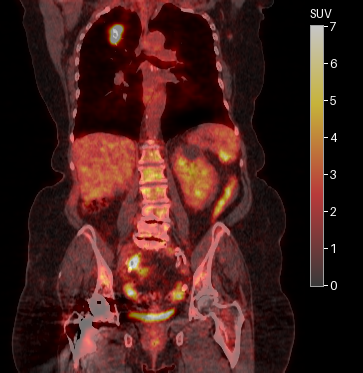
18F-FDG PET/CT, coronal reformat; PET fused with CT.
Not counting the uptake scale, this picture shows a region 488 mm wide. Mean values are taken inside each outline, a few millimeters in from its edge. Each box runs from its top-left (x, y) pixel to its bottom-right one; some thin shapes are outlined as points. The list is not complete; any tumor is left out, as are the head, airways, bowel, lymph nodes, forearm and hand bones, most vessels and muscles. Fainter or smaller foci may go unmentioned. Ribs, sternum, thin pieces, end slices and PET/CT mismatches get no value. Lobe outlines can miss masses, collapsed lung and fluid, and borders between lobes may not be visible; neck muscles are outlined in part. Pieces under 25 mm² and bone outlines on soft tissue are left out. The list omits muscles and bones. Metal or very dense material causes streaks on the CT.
The plane lies in the middle of the trunk.
| Structure | Location | Uptake |
|---|---|---|
| right adrenal gland | (132, 156) to (134, 166) | - |
| urinary bladder | (154, 307) to (160, 314) | - |
| left kidney | (171, 146) to (217, 209) | SUVmean 2.9 |
| liver | (73, 133) to (134, 200) | SUVmean 2.9 |
| left lower lobe | (161, 67) to (232, 141) | SUVmean 0.6 |
| right lower lobe | (73, 66) to (143, 140) | SUVmean 0.6 |
| right middle lobe | (79, 73) to (84, 74) | - |
| left upper lobe | (149, 4) to (215, 74) | SUVmean 0.6 |
| right upper lobe | (78, 7) to (140, 72) | SUVmean 0.6 |
| spleen | (188, 124) to (238, 153) | SUVmean 2.6 |
| left atrium | (144, 77) to (154, 87) | - |
| aorta | (145, 90) to (166, 138) and (147, 32) to (164, 51) | SUVmean 2.0 |
| left iliac artery | (174, 247) to (187, 265) | - |
| left iliac vein | (162, 246) to (173, 256) and (181, 264) to (188, 275) | SUVmean 2.8 |
| right iliac vein | (117, 244) to (131, 267) | - |
| pulmonary artery | (160, 51) to (174, 61) | SUVmean 2.0 |
On PET there is increased uptake at (178, 159) to (196, 175), (194, 189) to (200, 196) and (201, 171) to (206, 173), in or next to the left kidney (highest among them: peak SUV 5.7 in this picture).
There is a focus of increased uptake in the right lung field, in or next to the right upper lobe (peak above SUV 7, the top of the scale), at (109, 24) to (122, 44).
Further areas of uptake in the abdomen or pelvis: (129, 309) to (173, 321), (127, 253) to (139, 269), (215, 187) to (229, 213), (125, 285) to (135, 297), (174, 291) to (182, 299) and (219, 152) to (229, 160); highest among them: peak above SUV 7, the top of the scale.